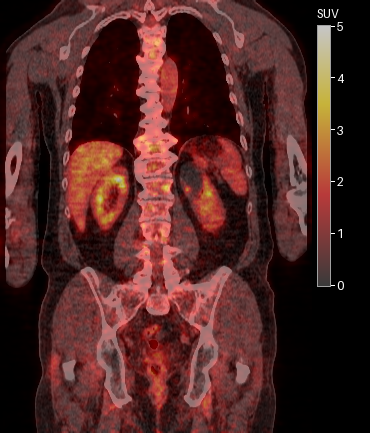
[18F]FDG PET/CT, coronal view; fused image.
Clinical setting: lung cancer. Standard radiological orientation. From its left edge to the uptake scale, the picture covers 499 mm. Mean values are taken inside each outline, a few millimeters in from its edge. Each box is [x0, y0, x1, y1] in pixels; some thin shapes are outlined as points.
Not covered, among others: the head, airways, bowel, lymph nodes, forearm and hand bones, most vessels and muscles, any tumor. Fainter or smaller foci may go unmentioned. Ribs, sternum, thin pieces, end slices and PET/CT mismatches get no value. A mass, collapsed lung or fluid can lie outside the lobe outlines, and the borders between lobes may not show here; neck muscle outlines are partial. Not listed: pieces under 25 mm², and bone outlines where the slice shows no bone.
The plane lies in the back part of the trunk.
[{"structure": "left kidney", "location": "[180, 163, 225, 230]", "uptake": "SUVmean about 1.4, below the liver"}, {"structure": "right kidney", "location": "[90, 165, 128, 228]", "uptake": "SUVmean about 2.5, similar to the liver"}, {"structure": "liver", "location": "[68, 141, 121, 230]", "uptake": "SUVmean about 2.3"}, {"structure": "left lower lobe", "location": "[171, 58, 239, 153]", "uptake": "SUVmean about 0.5, well below the liver"}, {"structure": "right lower lobe", "location": "[69, 60, 139, 153]", "uptake": "SUVmean about 0.5, well below the liver"}, {"structure": "left upper lobe", "location": "[167, 13, 222, 68]", "uptake": "SUVmean about 0.4, well below the liver"}, {"structure": "right upper lobe", "location": "[80, 21, 139, 93]", "uptake": "SUVmean about 0.5, well below the liver"}, {"structure": "spleen", "location": "[212, 139, 246, 194] and [192, 154, 207, 168]", "uptake": "SUVmean about 1.6, below the liver"}, {"structure": "aorta", "location": "[160, 60, 177, 111]", "uptake": "SUVmean about 1.7, below the liver"}, {"structure": "left deep back muscles", "location": "[153, 0, 172, 8]", "uptake": "SUVmean about 1.0"}, {"structure": "right deep back muscles", "location": "[124, 0, 144, 10]", "uptake": "SUVmean about 0.9"}, {"structure": "left gluteus maximus", "location": "[228, 396, 249, 432] and [253, 356, 258, 366]", "uptake": "SUVmean about 0.6"}, {"structure": "right gluteus maximus", "location": "[59, 388, 81, 432] and [54, 330, 61, 340]", "uptake": "SUVmean about 0.5"}, {"structure": "left gluteus medius", "location": "[219, 274, 259, 357]", "uptake": "SUVmean about 0.7"}, {"structure": "right gluteus medius", "location": "[54, 274, 93, 351]", "uptake": "SUVmean about 0.7"}, {"structure": "left psoas", "location": "[172, 197, 196, 256]", "uptake": "SUVmean about 0.7"}, {"structure": "right psoas", "location": "[115, 201, 138, 265]", "uptake": "SUVmean about 0.8"}, {"structure": "left ilium and ischium", "location": "outline 220,266 229,268 229,273 213,307 211,336 217,347 215,349 215,361 207,371 208,389 199,404 190,406 183,396 188,393 188,388 190,387 191,360 200,338 200,330 190,321 197,305 197,300 204,297 204,294 200,293 197,283 210,279", "uptake": "SUVmean about 0.8"}, {"structure": "right hip bone", "location": "outline 86,266 90,266 95,272 99,279 99,290 104,296 107,296 108,292 114,287 114,299 123,321 116,328 114,336 123,360 123,383 125,384 126,395 130,398 128,402 124,402 121,406 115,406 112,397 108,393 104,385 106,373 97,361 97,345 103,331 102,317 96,296 82,273 82,268", "uptake": "SUVmean about 0.7"}, {"structure": "sacrum", "location": "[115, 283, 148, 323] and [166, 283, 199, 321] and [146, 294, 168, 314] and [157, 287, 158, 291]", "uptake": "SUVmean about 1.2"}, {"structure": "left femur", "location": "[236, 360, 248, 383]"}, {"structure": "right femur", "location": "[63, 360, 74, 381]"}, {"structure": "left humerus", "location": "[286, 135, 307, 201]", "uptake": "SUVmean about 0.4"}, {"structure": "right humerus", "location": "[5, 141, 21, 196] and [5, 208, 9, 220]", "uptake": "SUVmean about 0.8"}, {"structure": "left scapula", "location": "outline 196,0 221,0 217,2 217,8 231,19 234,29 243,36 240,48 236,46 232,24 229,19 216,12 206,1", "uptake": "SUVmean about 0.9"}, {"structure": "right scapula", "location": "outline 89,6 102,6 104,10 101,12 100,8 98,12 95,13 93,18 91,18 86,23 83,23 81,27 76,28 73,32 73,35 70,37 67,57 65,59 60,59 60,49 67,44 69,36 71,35 74,28 81,22 87,21 90,18 92,11", "uptake": "SUVmean about 0.7"}, {"structure": "vertebrae (parts of 16 levels)", "location": "[144, 0, 154, 10] and [151, 6, 170, 20] and [129, 9, 144, 21] and [143, 26, 147, 31] and [155, 26, 158, 29] and [143, 30, 164, 46] and [138, 47, 164, 63] and [136, 60, 160, 78] and [136, 77, 158, 91] and [136, 92, 160, 108] and [140, 107, 164, 123] and [133, 122, 173, 141] and [134, 139, 176, 164] and [135, 157, 176, 177] and [136, 176, 172, 198] and [138, 201, 170, 220] and [141, 221, 168, 243] and [163, 246, 181, 261] and [135, 247, 149, 260] and [163, 261, 189, 280] and [133, 262, 151, 282]", "uptake": "SUVmean about 1.8"}, {"structure": "right ribs", "location": "outline 121,11 127,11 129,16 127,18 115,18 94,31 99,22 111,17 115,13 120,13 and [138, 28, 141, 36] and [82, 47, 89, 57] and [77, 66, 82, 76] and [73, 86, 79, 96] and [68, 105, 74, 115] and [65, 129, 71, 141] and [63, 152, 68, 164] and [63, 178, 67, 188] and [65, 206, 68, 216]"}, {"structure": "left ribs", "location": "[169, 7, 201, 18] and [161, 26, 165, 35] and [213, 32, 220, 44] and [221, 54, 227, 65] and [226, 75, 231, 83] and [229, 92, 235, 104] and [236, 112, 242, 125] and [240, 135, 246, 149] and [246, 165, 250, 177] and [247, 202, 250, 211]"}]
On PET there is increased uptake at [99, 197, 100, 201] and [115, 178, 121, 183], in or next to the right kidney (highest among them: peak over SUV 5, where the scale ends).